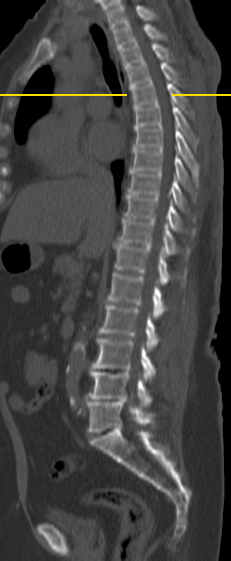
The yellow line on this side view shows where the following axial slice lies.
Level: T5.
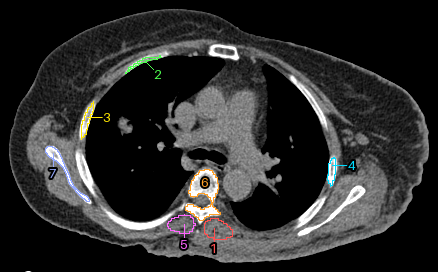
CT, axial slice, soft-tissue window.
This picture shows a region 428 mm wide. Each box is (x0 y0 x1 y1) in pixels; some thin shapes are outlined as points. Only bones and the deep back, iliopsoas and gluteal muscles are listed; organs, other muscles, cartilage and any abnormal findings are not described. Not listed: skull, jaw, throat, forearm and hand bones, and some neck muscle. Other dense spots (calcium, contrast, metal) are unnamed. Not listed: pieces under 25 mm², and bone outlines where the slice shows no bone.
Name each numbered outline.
1: left deep back muscles
2: right 3rd rib
3: right 4th rib
4: left 4th rib
5: right deep back muscles
6: T5 vertebra
7: right scapula
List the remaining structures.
Left 3rd rib: (291 77 326 126)
Left 5th rib: (294 198 324 228)
Right 5th rib: outline 77,154 83,157 89,170 95,196 82,179 81,172 77,166
Right 6th rib: outline 183,203 180,209 165,221 144,229 131,228 117,222 108,214 128,223 143,224 165,216
Sternum: (209 44 238 58)
Left scapula: outline 358,185 364,189 364,192 356,200 309,232 299,234 302,229 324,221